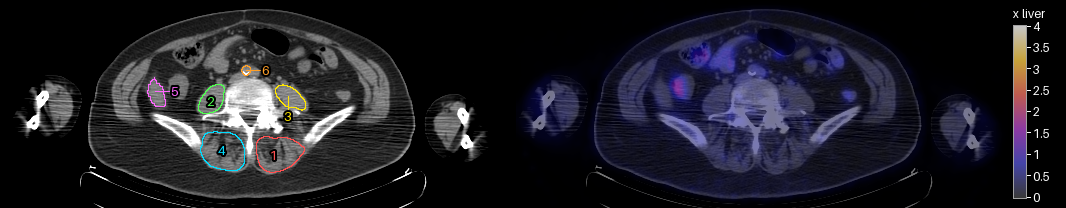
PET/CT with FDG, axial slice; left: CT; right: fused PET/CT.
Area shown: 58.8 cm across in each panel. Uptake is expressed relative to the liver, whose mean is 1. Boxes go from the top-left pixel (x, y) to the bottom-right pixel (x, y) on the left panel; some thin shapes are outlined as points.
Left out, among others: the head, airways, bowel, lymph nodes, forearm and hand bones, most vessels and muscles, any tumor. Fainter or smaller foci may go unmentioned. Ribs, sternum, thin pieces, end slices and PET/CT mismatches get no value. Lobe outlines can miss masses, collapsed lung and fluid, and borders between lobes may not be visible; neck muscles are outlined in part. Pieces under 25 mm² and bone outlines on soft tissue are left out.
Level of the iliac crests.
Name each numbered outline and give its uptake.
1: left paraspinal muscles, about 0.2 x liver
2: right psoas muscle, about 0.3 x liver
3: left psoas muscle, about 0.2 x liver
4: right paraspinal muscles, about 0.3 x liver
5: liver
6: right common iliac artery
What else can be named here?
Left common iliac artery: (251, 68) to (258, 76)
Left iliac bone: outline (349, 107) (352, 108) (351, 111) (317, 141) (304, 139) (317, 123); about 0.3 x liver
Right iliac bone: (155, 115) to (199, 146); about 0.5 x liver
Vertebrae (parts of two levels): outline (233, 87) (253, 96) (269, 96) (276, 109) (295, 110) (298, 114) (279, 116) (273, 122) (275, 126) (272, 126) (264, 118) (258, 120) (261, 112) (259, 109) (239, 111) (238, 115) (245, 124) (253, 128) (249, 150) (249, 136) (242, 124) (233, 122) (225, 125) (219, 121) (203, 119) (205, 115) (218, 113) (224, 108) (226, 92) and (259, 119) to (268, 128); about 0.4 x liver